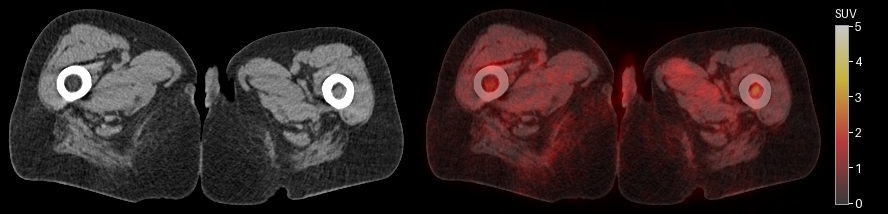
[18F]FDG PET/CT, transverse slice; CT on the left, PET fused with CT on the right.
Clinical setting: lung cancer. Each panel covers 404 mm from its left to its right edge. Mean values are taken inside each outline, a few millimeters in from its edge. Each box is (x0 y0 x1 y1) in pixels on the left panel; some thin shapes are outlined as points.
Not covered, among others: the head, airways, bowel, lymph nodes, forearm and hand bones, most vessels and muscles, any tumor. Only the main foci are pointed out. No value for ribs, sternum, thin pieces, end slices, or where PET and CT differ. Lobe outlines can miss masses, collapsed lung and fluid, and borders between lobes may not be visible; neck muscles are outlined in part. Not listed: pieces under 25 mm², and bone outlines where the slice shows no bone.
Upper thighs.
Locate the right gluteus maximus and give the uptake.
At (59 118 119 163); SUVmean 0.6.
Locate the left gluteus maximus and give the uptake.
At (296 134 336 166); SUVmean 0.7.
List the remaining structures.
Right femur: (57 66 90 100); SUVmean 1.2
Left femur: (322 74 353 108); SUVmean 1.2